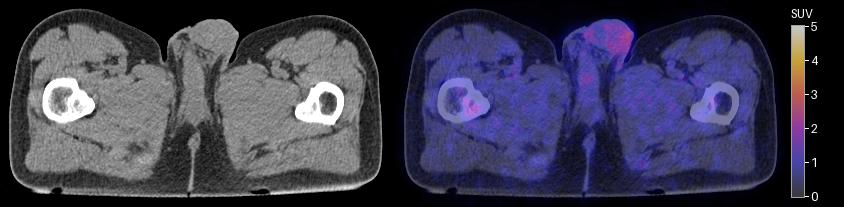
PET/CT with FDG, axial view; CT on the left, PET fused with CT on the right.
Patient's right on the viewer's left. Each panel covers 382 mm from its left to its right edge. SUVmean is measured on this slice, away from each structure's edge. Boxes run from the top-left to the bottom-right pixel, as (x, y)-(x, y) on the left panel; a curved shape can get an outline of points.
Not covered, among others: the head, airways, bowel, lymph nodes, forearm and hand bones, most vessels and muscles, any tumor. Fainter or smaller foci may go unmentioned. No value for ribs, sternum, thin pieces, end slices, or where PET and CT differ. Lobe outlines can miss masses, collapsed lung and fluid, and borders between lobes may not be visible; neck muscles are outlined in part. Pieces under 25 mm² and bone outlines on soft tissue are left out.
Upper thighs.
Structures:
- Left gluteus maximus: (270, 132)-(355, 171); SUVmean about 0.5
- Right gluteus maximus: (31, 124)-(110, 170); SUVmean about 0.5
- Right iliopsoas: (88, 78)-(98, 85)
- Left femur: (296, 81)-(343, 124); SUVmean about 0.8
- Right femur: (42, 77)-(93, 123); SUVmean about 1.0